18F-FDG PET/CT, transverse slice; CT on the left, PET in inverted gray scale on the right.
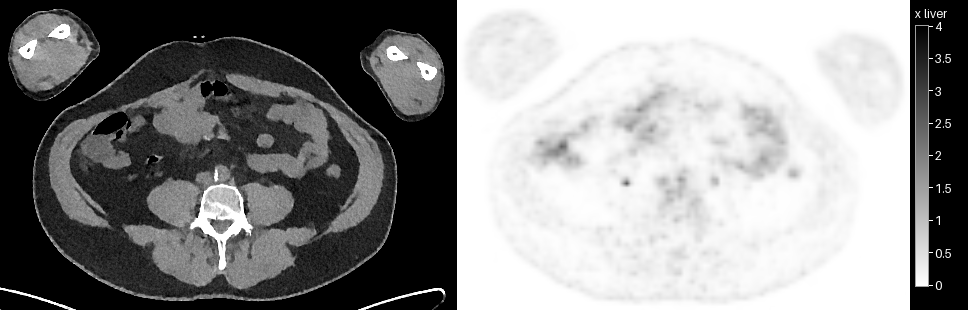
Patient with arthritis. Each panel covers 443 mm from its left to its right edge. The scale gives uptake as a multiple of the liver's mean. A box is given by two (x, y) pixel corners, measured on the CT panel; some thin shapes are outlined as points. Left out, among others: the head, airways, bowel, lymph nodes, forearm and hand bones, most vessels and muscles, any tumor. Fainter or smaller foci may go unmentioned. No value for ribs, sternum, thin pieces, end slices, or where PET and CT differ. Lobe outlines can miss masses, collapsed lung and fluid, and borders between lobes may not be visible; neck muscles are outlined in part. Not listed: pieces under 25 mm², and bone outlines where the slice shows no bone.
Abdominal level.
The aorta is at (214, 165)-(230, 180). Inferior vena cava at (196, 172)-(212, 184). The left deep back muscles are at (229, 233)-(288, 284), mean uptake 0.2 times the liver's. Right deep back muscles (155, 234)-(217, 282): mean uptake 0.2 times the liver's. The left psoas is at (245, 183)-(289, 222), mean uptake 0.1 times the liver's. The right psoas is at (152, 182)-(197, 221), mean uptake 0.1 times the liver's. The vertebra is at (193, 185)-(248, 270), mean uptake 0.6 times the liver's.